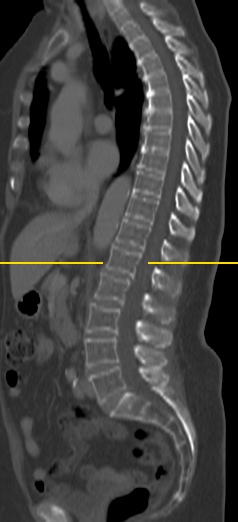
The yellow line on this side view shows where the following axial slice lies.
The line runs through the body of L1.
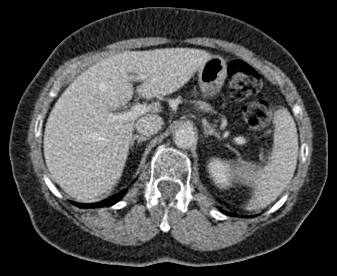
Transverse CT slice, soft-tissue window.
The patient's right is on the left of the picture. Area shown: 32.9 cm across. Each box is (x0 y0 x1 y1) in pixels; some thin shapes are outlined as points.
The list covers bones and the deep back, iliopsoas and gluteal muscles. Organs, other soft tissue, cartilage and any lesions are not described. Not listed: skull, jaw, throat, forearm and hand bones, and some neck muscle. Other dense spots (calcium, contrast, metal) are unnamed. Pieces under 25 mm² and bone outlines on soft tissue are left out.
Part of T12: (161 210 169 230) and (170 202 180 207). L1 vertebra at (146 148 191 210). The left 9th rib is at (293 107 302 115). The left 10th rib is at (301 145 306 161). Left 11th rib at (267 196 286 214). The left 12th rib is at (210 210 225 218). Right 10th rib at (35 118 40 135). Right 11th rib: (44 178 62 197). Right 12th rib at (112 202 125 207). The left deep back muscles are at (173 208 243 247). Right deep back muscles: (87 207 159 241).